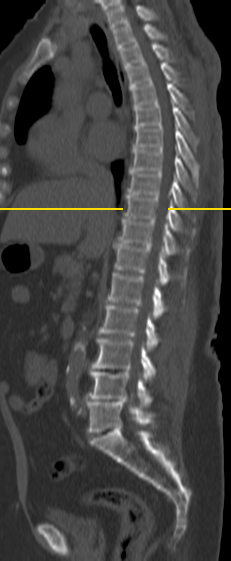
Sagittal CT along the spine; the yellow line, broken over the vertebra, marks the level of the next picture.
The line runs through the body of T10.
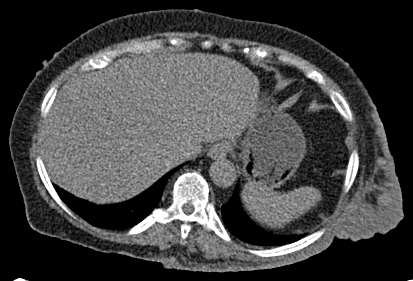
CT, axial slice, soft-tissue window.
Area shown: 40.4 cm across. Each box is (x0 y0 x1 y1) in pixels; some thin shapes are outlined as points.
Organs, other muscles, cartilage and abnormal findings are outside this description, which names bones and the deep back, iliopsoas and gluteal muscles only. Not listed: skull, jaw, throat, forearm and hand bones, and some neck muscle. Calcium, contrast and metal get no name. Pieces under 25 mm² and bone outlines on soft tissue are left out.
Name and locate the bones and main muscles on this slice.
| Structure | Location |
|---|---|
| part of T9 | (182 225 189 238) |
| T10 vertebra | (157 172 209 228) |
| left 7th rib | (331 91 350 117) |
| left 8th rib | (347 151 358 190) |
| left 9th rib | outline 322,229 318,238 292,251 279,254 259,254 251,251 272,251 306,239 |
| left 10th rib | (207 204 230 241) |
| right 8th rib | (42 88 56 111) |
| right 9th rib | (37 157 67 211) |
| right 10th rib | (128 209 163 233) |
| left deep back muscles | (190 226 232 256) |
| right deep back muscles | (142 223 179 244) |